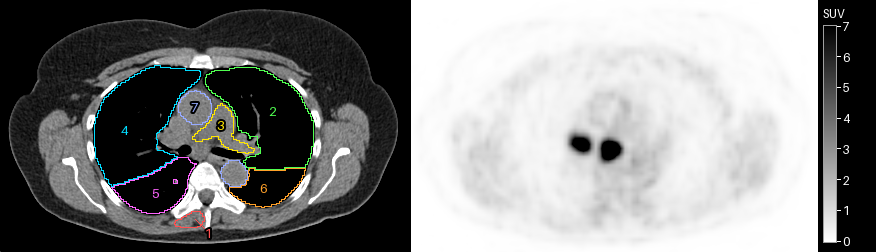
[18F]FDG PET/CT, axial view; CT on the left, PET in inverted gray scale on the right.
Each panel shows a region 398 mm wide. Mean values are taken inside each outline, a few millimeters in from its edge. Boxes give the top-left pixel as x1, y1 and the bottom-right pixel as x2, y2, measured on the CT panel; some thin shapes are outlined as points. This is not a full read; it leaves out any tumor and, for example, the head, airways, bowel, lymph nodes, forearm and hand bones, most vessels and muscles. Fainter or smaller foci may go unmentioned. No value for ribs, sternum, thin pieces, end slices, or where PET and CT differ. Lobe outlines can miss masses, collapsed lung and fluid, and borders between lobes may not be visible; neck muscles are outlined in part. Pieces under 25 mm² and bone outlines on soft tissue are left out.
The slice passes through the chest.
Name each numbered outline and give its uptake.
1: right paraspinal muscles, mean SUV 1.1
2: upper lobe of the left lung, mean SUV 0.4
3: pulmonary artery, mean SUV 1.3
4: upper lobe of the right lung, mean SUV 0.3
5: lower lobe of the right lung, mean SUV 0.6
6: lower lobe of the left lung, mean SUV 0.5
7: aorta, mean SUV 1.2
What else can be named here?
Left paraspinal muscles: x1=212 y1=210 x2=244 y2=226; mean SUV 0.9
Left scapula: x1=309 y1=147 x2=349 y2=202
Right scapula: x1=63 y1=157 x2=104 y2=211
Sternum: x1=190 y1=55 x2=212 y2=68
Vertebrae (parts of two levels): x1=191 y1=163 x2=219 y2=189 and x1=211 y1=193 x2=240 y2=212 and x1=175 y1=194 x2=200 y2=216 and x1=205 y1=210 x2=210 y2=229
Right ribs: x1=101 y1=82 x2=116 y2=96 and x1=88 y1=116 x2=94 y2=129 and x1=88 y1=142 x2=94 y2=161 and x1=101 y1=180 x2=122 y2=206 and x1=171 y1=185 x2=193 y2=215
Left ribs: x1=246 y1=62 x2=256 y2=67 and x1=289 y1=80 x2=305 y2=96 and x1=311 y1=111 x2=319 y2=127 and x1=312 y1=140 x2=319 y2=156 and x1=289 y1=176 x2=308 y2=201 and x1=219 y1=185 x2=245 y2=211
Focal uptake in the chest, near the midline, next to the lower lobe of the right lung and the pulmonary artery, at x1=187 y1=138 x2=212 y2=163: peak above the display maximum of SUV 7. There is a focus of increased uptake in the chest, right of the midline, next to the upper lobe of the right lung (peak above the display maximum of SUV 7), at x1=157 y1=132 x2=182 y2=154.